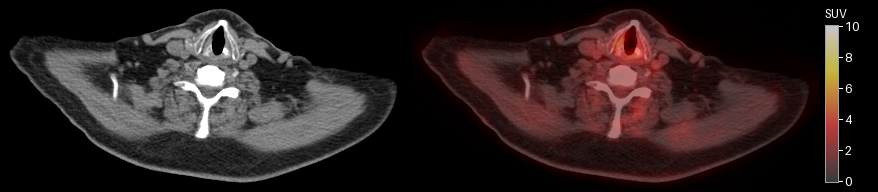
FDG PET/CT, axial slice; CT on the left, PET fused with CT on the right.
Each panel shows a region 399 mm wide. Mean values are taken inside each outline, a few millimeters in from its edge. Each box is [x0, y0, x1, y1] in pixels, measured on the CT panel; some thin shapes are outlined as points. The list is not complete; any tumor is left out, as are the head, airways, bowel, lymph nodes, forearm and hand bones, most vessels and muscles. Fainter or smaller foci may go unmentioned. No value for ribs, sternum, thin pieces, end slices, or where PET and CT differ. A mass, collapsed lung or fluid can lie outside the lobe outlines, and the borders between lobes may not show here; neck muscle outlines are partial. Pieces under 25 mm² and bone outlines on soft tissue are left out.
Level of the lower cervical spine.
[{"structure": "right lobe of the thyroid", "location": "[186, 40, 195, 54]"}, {"structure": "left paraspinal muscles (part)", "location": "[211, 102, 242, 132]", "uptake": "mean SUV 2.2"}, {"structure": "right paraspinal muscles (part)", "location": "[167, 96, 196, 126]", "uptake": "mean SUV 1.5"}, {"structure": "cervical vertebrae (parts of two levels)", "location": "[197, 65, 224, 84] and outline 180,81 195,85 205,99 215,98 225,88 238,90 236,97 220,95 210,105 204,137 199,137 197,133 202,127 205,108 195,90 183,89 176,84"}]
Focal uptake in the lower neck, near the midline, in front of the spine, at [203, 35, 211, 50]: SUV up to 4.9 here. Focal uptake in the lower neck, left of the midline, in front of the spine, at [215, 50, 230, 58]: SUV up to 4.3 here.